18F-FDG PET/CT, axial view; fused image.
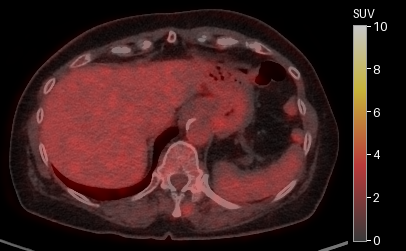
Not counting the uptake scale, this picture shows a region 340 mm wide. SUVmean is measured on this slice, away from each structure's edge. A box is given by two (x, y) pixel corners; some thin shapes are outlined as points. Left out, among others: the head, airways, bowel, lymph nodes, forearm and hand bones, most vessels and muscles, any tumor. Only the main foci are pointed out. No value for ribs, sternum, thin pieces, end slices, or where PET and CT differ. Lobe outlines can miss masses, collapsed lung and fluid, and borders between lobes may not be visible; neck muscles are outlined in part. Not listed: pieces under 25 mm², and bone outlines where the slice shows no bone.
Lower chest and upper abdomen.
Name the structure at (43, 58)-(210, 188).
Liver, SUVmean 2.5.
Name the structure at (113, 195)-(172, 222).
Right deep back muscles, SUVmean 1.1.
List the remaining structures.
Spleen: (212, 144)-(300, 200); SUVmean 2.0
Vertebrae (parts of two levels): (157, 142)-(201, 199) and (170, 193)-(184, 216); SUVmean 2.1
Portal and splenic vein: (240, 139)-(264, 163)
Inferior vena cava: (144, 119)-(168, 135)
Stomach: (203, 66)-(253, 137); SUVmean 2.2
Aorta: (186, 118)-(211, 144); SUVmean 2.1
Left ribs: (252, 44)-(271, 54) and (289, 67)-(299, 79) and (298, 101)-(304, 114) and (304, 134)-(310, 153) and outline (204, 174) (207, 176) (207, 185) (210, 190) (237, 207) (226, 207) (204, 193) (199, 188) (199, 181) and (273, 181)-(294, 201)
Left deep back muscles: (182, 199)-(230, 227); SUVmean 1.3
Right lower lobe: outline (169, 129) (176, 129) (176, 134) (160, 149) (150, 181) (134, 194) (101, 200) (67, 186) (55, 172) (69, 181) (95, 189) (131, 187) (151, 171) (155, 141)
Right ribs: (70, 55)-(88, 67) and (44, 79)-(53, 93) and (37, 109)-(42, 123) and (40, 144)-(47, 165) and (134, 172)-(159, 198) and (68, 189)-(98, 206)